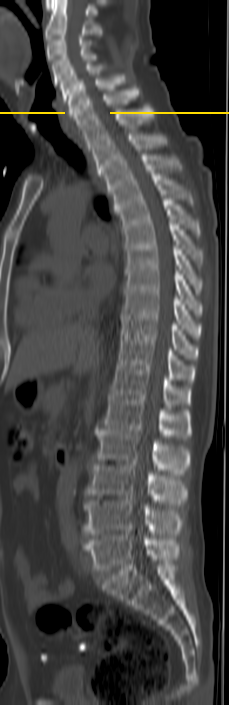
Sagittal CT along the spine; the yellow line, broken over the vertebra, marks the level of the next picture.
Level: C7.
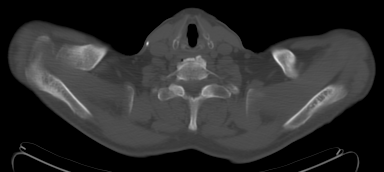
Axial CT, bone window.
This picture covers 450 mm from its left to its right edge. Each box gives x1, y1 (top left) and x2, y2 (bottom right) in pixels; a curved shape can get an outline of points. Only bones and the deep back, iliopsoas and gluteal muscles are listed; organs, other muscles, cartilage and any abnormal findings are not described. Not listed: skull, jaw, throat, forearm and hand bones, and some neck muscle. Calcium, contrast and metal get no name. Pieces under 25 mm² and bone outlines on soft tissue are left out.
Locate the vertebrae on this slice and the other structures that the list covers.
Labeled structures:
- Part of C6: x1=183 y1=56 x2=201 y2=61
- C7 vertebra: x1=162 y1=60 x2=215 y2=80 and x1=178 y1=92 x2=187 y2=98 and x1=198 y1=93 x2=206 y2=99
- Part of T1: x1=202 y1=84 x2=230 y2=98 and x1=158 y1=85 x2=183 y2=100 and x1=188 y1=97 x2=198 y2=130
- Left 1st rib: x1=228 y1=85 x2=238 y2=92
- Left clavicle: x1=273 y1=49 x2=302 y2=78
- Right clavicle: x1=56 y1=45 x2=105 y2=69
- Left scapula: outline 336,83 342,84 344,89 338,98 313,112 299,125 284,125 319,90
- Right scapula: outline 41,36 49,39 50,48 54,52 48,54 44,66 61,79 90,114 83,116 74,111 64,100 42,89 31,79 28,73 30,54 35,41
- Left deep back muscles (part): x1=200 y1=100 x2=225 y2=129
- Right deep back muscles (part): x1=159 y1=99 x2=186 y2=125